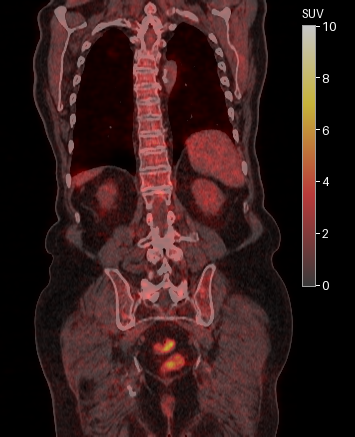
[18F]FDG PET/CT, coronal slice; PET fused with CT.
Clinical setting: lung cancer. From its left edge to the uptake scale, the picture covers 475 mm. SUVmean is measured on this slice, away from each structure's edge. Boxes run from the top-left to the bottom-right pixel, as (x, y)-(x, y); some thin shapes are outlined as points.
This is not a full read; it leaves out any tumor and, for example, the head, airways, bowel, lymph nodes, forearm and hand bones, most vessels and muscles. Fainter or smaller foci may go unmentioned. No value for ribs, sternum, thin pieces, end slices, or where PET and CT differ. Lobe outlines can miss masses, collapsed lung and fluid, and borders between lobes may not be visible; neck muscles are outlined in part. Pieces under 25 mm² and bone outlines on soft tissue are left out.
The plane lies in the back part of the trunk.
[{"structure": "left kidney", "location": "(191, 178)-(224, 213)", "uptake": "SUVmean 2.5"}, {"structure": "right kidney", "location": "(96, 182)-(115, 205)"}, {"structure": "liver", "location": "(76, 167)-(103, 185)", "uptake": "SUVmean 2.4"}, {"structure": "left lower lobe", "location": "(166, 36)-(231, 162)", "uptake": "SUVmean 0.7"}, {"structure": "right lower lobe", "location": "(71, 56)-(134, 173)", "uptake": "SUVmean 0.5"}, {"structure": "left upper lobe", "location": "(173, 24)-(204, 38)"}, {"structure": "right upper lobe", "location": "(87, 30)-(131, 68)", "uptake": "SUVmean 0.7"}, {"structure": "spleen", "location": "(187, 131)-(244, 187)", "uptake": "SUVmean 2.3"}, {"structure": "aorta", "location": "(162, 60)-(176, 91)"}, {"structure": "left deep back muscles", "location": "(175, 244)-(205, 273) and (154, 0)-(169, 18)", "uptake": "SUVmean 1.2"}, {"structure": "right deep back muscles", "location": "(124, 0)-(143, 20) and (126, 259)-(151, 275)", "uptake": "SUVmean 1.5"}, {"structure": "left gluteus maximus", "location": "(201, 294)-(267, 436)", "uptake": "SUVmean 0.9"}, {"structure": "right gluteus maximus", "location": "(62, 317)-(119, 432)", "uptake": "SUVmean 0.8"}, {"structure": "left gluteus medius", "location": "(213, 272)-(231, 310)", "uptake": "SUVmean 0.9"}, {"structure": "right gluteus medius", "location": "(82, 274)-(114, 325)", "uptake": "SUVmean 0.9"}, {"structure": "left psoas", "location": "(176, 199)-(181, 209)"}, {"structure": "right psoas", "location": "(136, 199)-(141, 218)"}, {"structure": "left ilium", "location": "(194, 263)-(214, 325)", "uptake": "SUVmean 2.0"}, {"structure": "left hip bone", "location": "(196, 358)-(200, 367)"}, {"structure": "right ilium", "location": "(105, 268)-(133, 329)", "uptake": "SUVmean 1.8"}, {"structure": "right ischium", "location": "(126, 384)-(135, 397)"}, {"structure": "right hip bone", "location": "(134, 358)-(139, 370)"}, {"structure": "sacrum", "location": "(132, 289)-(197, 325)", "uptake": "SUVmean 1.4"}, {"structure": "left scapula", "location": "outline (224, 6) (228, 6) (228, 8) (230, 11) (230, 14) (228, 17) (228, 40) (230, 44) (231, 45) (233, 45) (234, 47) (234, 50) (236, 51) (236, 53) (237, 54) (237, 72) (236, 73) (236, 82) (237, 83) (237, 89) (239, 90) (239, 95) (240, 96) (240, 97) (238, 98) (237, 97) (235, 97) (235, 94) (234, 93) (235, 91) (235, 71) (236, 70) (236, 66) (237, 65) (237, 56) (235, 55) (235, 53) (234, 51) (232, 50) (231, 48) (230, 48) (227, 42) (227, 28) (226, 27) (226, 23) (224, 22) (223, 19) (221, 18) (220, 16) (215, 16) (215, 15) (214, 14) (212, 14) (211, 12) (211, 9) (213, 8) (214, 9) (222, 9) (224, 7)", "uptake": "SUVmean 1.2"}, {"structure": "right scapula", "location": "outline (58, 6) (62, 6) (62, 7) (65, 9) (65, 12) (64, 13) (64, 18) (65, 19) (65, 23) (67, 24) (69, 28) (75, 28) (76, 26) (79, 26) (80, 24) (82, 24) (84, 23) (84, 25) (83, 27) (76, 27) (75, 29) (74, 29) (73, 31) (72, 31) (71, 33) (69, 34) (68, 36) (68, 38) (67, 39) (67, 42) (65, 45) (65, 50) (62, 54) (62, 67) (61, 68) (61, 80) (59, 83) (59, 98) (60, 99) (60, 102) (62, 105) (61, 107) (61, 110) (58, 110) (57, 108) (58, 106) (58, 101) (59, 100) (59, 79) (60, 78) (60, 64) (61, 63) (61, 56) (63, 52) (63, 49) (65, 46) (65, 43) (66, 42) (66, 38) (67, 37) (67, 32) (65, 28) (63, 27) (62, 24) (60, 23) (58, 20) (57, 20) (57, 17) (55, 16) (54, 9) (57, 8)", "uptake": "SUVmean 1.1"}, {"structure": "vertebrae (parts of 17 levels)", "location": "(144, 2)-(155, 14) and (166, 8)-(173, 16) and (141, 15)-(160, 25) and (128, 19)-(147, 35) and (154, 23)-(167, 35) and (138, 34)-(159, 55) and (135, 56)-(155, 70) and (134, 71)-(156, 85) and (135, 86)-(158, 102) and (137, 101)-(160, 117) and (138, 118)-(164, 132) and (138, 133)-(165, 151) and (138, 150)-(169, 170) and (140, 169)-(172, 190) and (142, 189)-(169, 209) and (168, 212)-(174, 224) and (146, 214)-(151, 226) and (138, 227)-(198, 263) and (146, 249)-(151, 260) and (178, 249)-(181, 258) and (157, 257)-(170, 275) and (149, 272)-(151, 277) and outline (165, 274) (167, 274) (169, 282) (172, 283) (174, 287) (177, 287) (183, 281) (183, 286) (181, 287) (181, 290) (179, 288) (173, 288) (172, 286) (160, 286) (153, 292) (151, 292) (150, 290) (146, 290) (145, 283) (143, 282) (144, 279) (149, 281) (152, 285) (158, 285)", "uptake": "SUVmean 2.5"}, {"structure": "right ribs", "location": "outline (118, 19) (125, 19) (127, 23) (127, 25) (116, 25) (115, 23) (110, 23) (109, 25) (106, 25) (105, 27) (102, 27) (101, 29) (99, 29) (98, 31) (95, 31) (94, 33) (91, 35) (91, 32) (92, 32) (93, 30) (95, 29) (96, 26) (97, 26) (98, 24) (100, 24) (101, 23) (113, 23) (114, 21) (117, 21) and (130, 36)-(137, 42) and (81, 41)-(90, 52) and (134, 51)-(136, 57) and (77, 56)-(83, 67) and (73, 75)-(80, 85) and (70, 94)-(75, 104) and (70, 114)-(75, 127) and (68, 141)-(72, 153) and (65, 173)-(69, 187) and (74, 212)-(78, 220)"}, {"structure": "left ribs", "location": "(176, 9)-(197, 20) and (168, 24)-(175, 29) and (209, 34)-(215, 42) and (160, 39)-(164, 46) and (215, 49)-(221, 55) and (157, 54)-(159, 61) and (218, 62)-(224, 72) and (220, 77)-(228, 85) and (225, 92)-(231, 100) and (227, 109)-(233, 119) and (232, 129)-(237, 142) and (242, 161)-(245, 173) and (244, 203)-(247, 211)"}]
There is increased uptake at (162, 341)-(172, 350), (166, 360)-(181, 367) and (176, 356)-(179, 357) (brightest of these: peak SUV 7.1 in this picture).